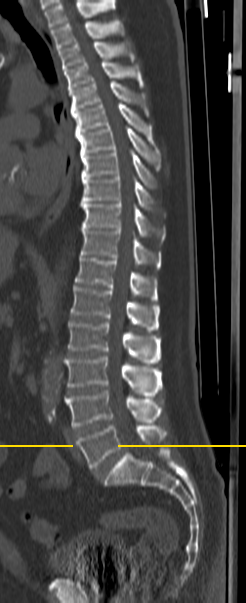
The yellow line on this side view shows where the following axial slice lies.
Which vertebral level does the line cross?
Level: L5.
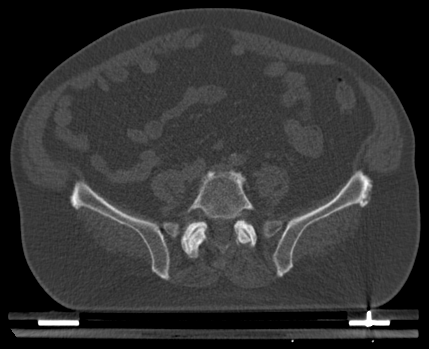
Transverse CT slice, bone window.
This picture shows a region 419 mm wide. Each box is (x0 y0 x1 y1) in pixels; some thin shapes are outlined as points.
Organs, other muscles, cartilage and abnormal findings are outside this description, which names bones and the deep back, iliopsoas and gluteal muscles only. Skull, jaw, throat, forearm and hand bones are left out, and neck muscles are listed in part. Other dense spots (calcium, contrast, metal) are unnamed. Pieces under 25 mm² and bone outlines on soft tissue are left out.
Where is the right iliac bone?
Outline 77,180 84,180 109,205 129,216 156,223 167,246 168,279 153,272 148,246 133,228 82,205 76,208 69,202.
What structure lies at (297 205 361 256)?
Left gluteus medius.
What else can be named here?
Left iliac bone: outline 359,169 372,180 367,204 348,205 306,225 293,246 292,267 284,275 277,276 273,254 289,220 332,200
Sacrum: (263 220 281 236) and (163 222 179 236) and (242 225 253 233) and (186 228 195 233)
Right paraspinal muscles: (176 248 216 285)
Left psoas muscle: (254 166 287 201)
Left paraspinal muscles: (229 251 270 287)
L5: (188 172 252 218) and (189 228 204 253) and (239 229 248 242)
Right psoas muscle: (153 171 185 204)
Right gluteus medius: (76 211 145 258)